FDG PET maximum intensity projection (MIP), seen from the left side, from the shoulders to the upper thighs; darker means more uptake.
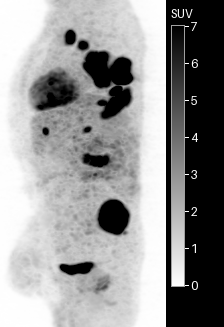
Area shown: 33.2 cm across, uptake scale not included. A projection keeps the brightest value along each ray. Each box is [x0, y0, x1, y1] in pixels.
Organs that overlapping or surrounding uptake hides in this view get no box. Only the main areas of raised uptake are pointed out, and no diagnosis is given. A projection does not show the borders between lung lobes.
[{"structure": "heart", "location": "[27, 60, 93, 113]", "uptake": "peak over SUV 7, where the scale ends"}, {"structure": "urinary bladder", "location": "[57, 260, 96, 280]", "uptake": "peak over SUV 7, where the scale ends"}, {"structure": "kidney region", "location": "[81, 125, 114, 174]", "uptake": "peak over SUV 7, where the scale ends"}]
An area of increased uptake lies at the level of the chest, covering [81, 50, 134, 89]; peak over SUV 7, where the scale ends. Increased uptake at the level of the pelvis covers [95, 198, 129, 236] (peak over SUV 7, where the scale ends). There is a focus of increased uptake at the level of the chest (peak over SUV 7, where the scale ends), at [62, 28, 77, 47]. Increased uptake at the level of the lower chest or upper abdomen covers [98, 85, 132, 120] (peak over SUV 7, where the scale ends). Increased uptake at the level of the abdomen covers [80, 151, 114, 168] (peak over SUV 7, where the scale ends). There is a focus of increased uptake at the level of the chest (peak over SUV 7, where the scale ends), at [76, 38, 89, 52].
Further increased uptake at [95, 284, 107, 291] (peak SUV 5.0 in this picture) lies outside the named organs, though on this projection it may overlap them. There is also increased uptake at [92, 137, 103, 147] on this projection (peak SUV 4.8 in this picture).